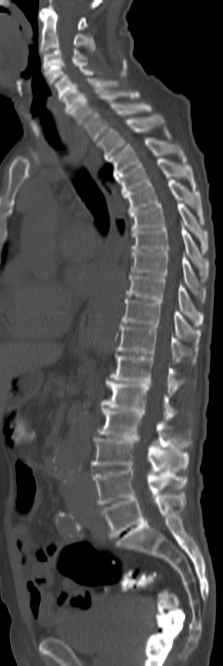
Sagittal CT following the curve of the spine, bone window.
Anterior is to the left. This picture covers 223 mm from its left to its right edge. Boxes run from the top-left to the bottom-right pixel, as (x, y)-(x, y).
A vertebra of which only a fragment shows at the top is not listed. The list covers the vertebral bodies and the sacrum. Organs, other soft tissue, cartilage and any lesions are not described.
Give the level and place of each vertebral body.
The vertebral bodies shown are:
C1: (39, 9)-(47, 20) (anterior arch)
C2: (40, 6)-(58, 50) (with the dens)
C3: (43, 52)-(61, 65)
C4: (47, 66)-(61, 79)
C5: (57, 79)-(69, 91)
C6: (63, 90)-(80, 105)
C7: (72, 103)-(89, 120)
T1: (87, 116)-(106, 136)
T2: (101, 132)-(122, 153)
T3: (111, 148)-(136, 171)
T4: (118, 167)-(147, 192)
T5: (128, 186)-(155, 209)
T6: (134, 207)-(163, 227)
T7: (135, 231)-(167, 249)
T8: (134, 252)-(166, 275)
T9: (129, 276)-(164, 299)
T10: (125, 300)-(160, 324)
T11: (120, 327)-(155, 352)
T12: (115, 357)-(153, 382)
L1: (110, 384)-(147, 410)
L2: (102, 411)-(141, 437)
L3: (96, 438)-(133, 464)
L4: (95, 471)-(133, 503)
L5: (104, 499)-(141, 534)
Sacrum and coccyx: (115, 516)-(208, 656)